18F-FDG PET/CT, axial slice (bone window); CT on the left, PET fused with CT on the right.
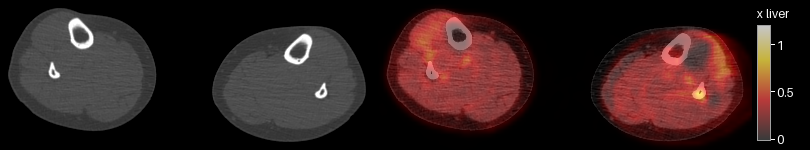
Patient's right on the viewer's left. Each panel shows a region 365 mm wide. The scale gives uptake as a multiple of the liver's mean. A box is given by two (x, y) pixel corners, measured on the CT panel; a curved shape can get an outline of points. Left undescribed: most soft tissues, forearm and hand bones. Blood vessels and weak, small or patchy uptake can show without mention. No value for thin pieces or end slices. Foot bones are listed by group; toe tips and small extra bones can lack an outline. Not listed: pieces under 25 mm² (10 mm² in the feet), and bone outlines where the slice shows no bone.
Lower legs.
Left fibula at (315, 82)-(327, 99). Right fibula at (48, 62)-(59, 79). Left tibia, (283, 33)-(312, 65), mean uptake 0.3 times the liver's. Right tibia (67, 17)-(93, 50): mean uptake 0.1 times the liver's.